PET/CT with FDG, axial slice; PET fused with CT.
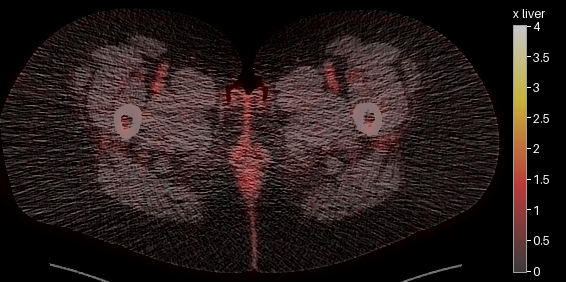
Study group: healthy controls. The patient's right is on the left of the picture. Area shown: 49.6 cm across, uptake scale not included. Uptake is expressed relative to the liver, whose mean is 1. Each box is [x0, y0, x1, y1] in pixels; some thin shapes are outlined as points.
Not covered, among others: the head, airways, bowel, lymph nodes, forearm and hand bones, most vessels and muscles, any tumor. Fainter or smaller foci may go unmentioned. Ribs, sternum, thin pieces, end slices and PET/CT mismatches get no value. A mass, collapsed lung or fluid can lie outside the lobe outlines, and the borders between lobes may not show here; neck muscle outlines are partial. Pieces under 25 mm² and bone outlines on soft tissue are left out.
Upper thighs.
Left gluteus maximus, [308, 152, 396, 217], mean uptake 0.2 times the liver's. The right gluteus maximus is at [100, 152, 199, 219], mean uptake 0.2 times the liver's. The left femur is at [353, 102, 382, 135], mean uptake 0.3 times the liver's. Right femur [113, 103, 141, 140]: mean uptake 0.4 times the liver's.